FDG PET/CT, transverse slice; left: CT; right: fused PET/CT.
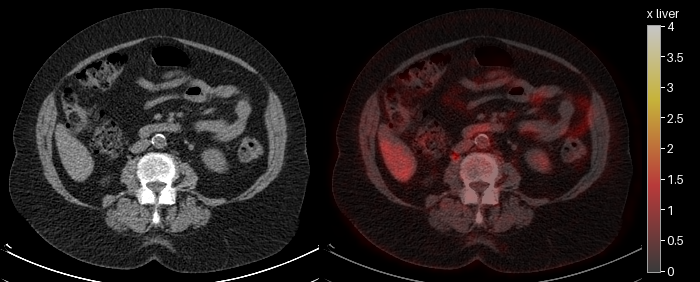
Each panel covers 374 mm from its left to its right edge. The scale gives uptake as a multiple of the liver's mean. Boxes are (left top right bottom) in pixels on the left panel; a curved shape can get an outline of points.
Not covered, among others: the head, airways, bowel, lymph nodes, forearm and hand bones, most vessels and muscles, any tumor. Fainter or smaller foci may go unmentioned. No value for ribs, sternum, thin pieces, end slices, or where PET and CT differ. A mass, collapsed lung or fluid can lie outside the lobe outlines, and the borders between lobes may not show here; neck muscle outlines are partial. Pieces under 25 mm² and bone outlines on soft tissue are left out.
Abdomen.
The left kidney is at (201 149 227 173). The liver is at (55 124 94 181), mean uptake on this slice 0.9 times the whole liver's mean. Aorta: (151 133 166 148). The inferior vena cava is at (131 140 149 153). The left deep back muscles are at (163 197 207 231), mean uptake 0.2 times the liver's. The right deep back muscles are at (107 200 150 231), mean uptake 0.3 times the liver's. Left psoas (180 163 195 187): mean uptake 0.3 times the liver's. Right psoas, (121 160 135 188), mean uptake 0.3 times the liver's. Vertebrae (parts of two levels) at (135 154 175 203) and (145 193 153 202) and (159 193 168 203) and (153 213 158 222).